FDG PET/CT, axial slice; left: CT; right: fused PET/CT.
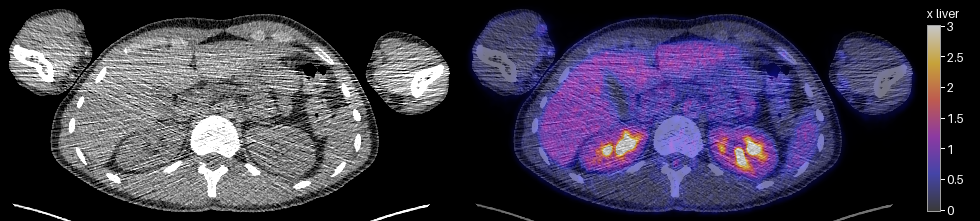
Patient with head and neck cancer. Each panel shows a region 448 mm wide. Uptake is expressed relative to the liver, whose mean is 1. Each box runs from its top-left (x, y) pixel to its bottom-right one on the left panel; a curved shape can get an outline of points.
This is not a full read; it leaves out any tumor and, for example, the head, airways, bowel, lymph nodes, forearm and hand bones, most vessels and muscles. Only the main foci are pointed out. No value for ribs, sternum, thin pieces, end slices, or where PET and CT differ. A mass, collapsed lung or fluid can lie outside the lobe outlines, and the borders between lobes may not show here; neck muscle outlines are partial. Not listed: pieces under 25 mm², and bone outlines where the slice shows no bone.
Abdomen.
| Structure | Location | Uptake |
|---|---|---|
| left adrenal gland | (244, 111) to (256, 121) | - |
| left kidney | (246, 126) to (312, 175) | mean uptake 1.7 times the liver's |
| right kidney | (117, 125) to (183, 170) | mean uptake 2.3 times the liver's |
| liver | outline (221, 42) (245, 43) (260, 50) (282, 51) (285, 55) (277, 61) (261, 62) (249, 70) (245, 79) (198, 81) (182, 92) (161, 95) (157, 105) (163, 115) (153, 127) (121, 138) (107, 164) (97, 165) (86, 156) (78, 141) (78, 114) (89, 94) (114, 65) (141, 53) (186, 51) (191, 53) (188, 67) (194, 71) (195, 51) (204, 45) | mean uptake on this slice 1.0 times the whole liver's mean |
| pancreas | (249, 86) to (276, 119) | mean uptake 0.7 times the liver's |
| spleen | (315, 108) to (351, 175) | mean uptake 0.8 times the liver's |
| stomach | (250, 60) to (299, 96) | mean uptake 0.7 times the liver's |
| aorta | (218, 100) to (236, 118) | mean uptake 0.7 times the liver's |
| inferior vena cava | (175, 100) to (200, 121) | mean uptake 0.8 times the liver's |
| left deep back muscles | (220, 171) to (286, 202) | mean uptake 0.2 times the liver's |
| right deep back muscles | (139, 171) to (206, 202) | mean uptake 0.2 times the liver's |
| left humerus | (410, 65) to (442, 97) | mean uptake 0.1 times the liver's |
| right humerus | (13, 45) to (53, 82) | mean uptake 0.1 times the liver's |
| vertebra | (191, 117) to (238, 157) and (199, 164) to (227, 196) | mean uptake 0.6 times the liver's |
| right ribs | (96, 69) to (104, 81) and (77, 97) to (82, 106) and (69, 119) to (74, 132) and (77, 149) to (85, 163) and (165, 162) to (180, 171) and (108, 174) to (119, 182) | - |
| left ribs | (316, 49) to (332, 63) and (342, 84) to (349, 96) and (353, 110) to (360, 120) and (355, 136) to (360, 150) and (333, 163) to (344, 175) and (246, 164) to (259, 174) and (294, 181) to (309, 188) | - |
Increased uptake in or close to the left kidney lies at (256, 145) to (261, 151), (271, 148) to (286, 169) and (281, 137) to (302, 159); highest among them: peak over 3 x liver, where the scale ends. Increased uptake in or close to the right kidney lies at (138, 144) to (149, 156) and (151, 131) to (175, 156); highest among them: peak over 3 x liver, where the scale ends.